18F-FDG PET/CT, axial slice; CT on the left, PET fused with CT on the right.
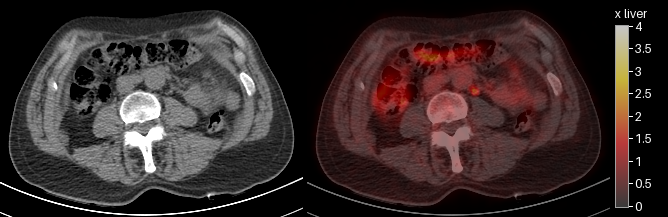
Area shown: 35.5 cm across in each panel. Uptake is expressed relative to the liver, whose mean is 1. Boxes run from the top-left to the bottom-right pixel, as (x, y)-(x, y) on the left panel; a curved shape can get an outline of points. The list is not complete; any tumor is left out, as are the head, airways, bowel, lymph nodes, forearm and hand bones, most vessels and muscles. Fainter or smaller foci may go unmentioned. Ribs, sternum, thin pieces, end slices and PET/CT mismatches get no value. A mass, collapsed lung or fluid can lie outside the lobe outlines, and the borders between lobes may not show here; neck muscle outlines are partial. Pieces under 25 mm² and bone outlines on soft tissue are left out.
The slice passes through the abdomen.
Aorta (145, 73)-(164, 88): mean uptake 0.8 times the liver's. The inferior vena cava is at (116, 78)-(133, 92). The left deep back muscles are at (155, 137)-(206, 179), mean uptake 0.3 times the liver's. Right deep back muscles (94, 148)-(142, 183): mean uptake 0.4 times the liver's. Left psoas, (164, 99)-(195, 125), mean uptake 0.2 times the liver's. The right psoas is at (93, 104)-(119, 136), mean uptake 0.4 times the liver's. Vertebra, (121, 92)-(159, 122) and outline (151, 131) (156, 132) (160, 137) (149, 146) (154, 169) (147, 171) (142, 148) (132, 140) (136, 134) (146, 137), mean uptake 0.8 times the liver's.